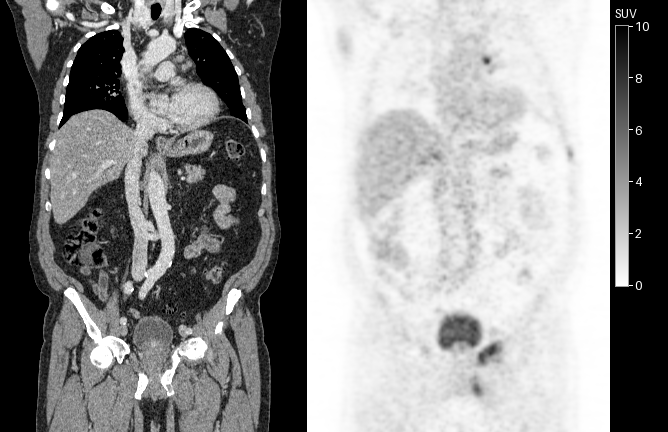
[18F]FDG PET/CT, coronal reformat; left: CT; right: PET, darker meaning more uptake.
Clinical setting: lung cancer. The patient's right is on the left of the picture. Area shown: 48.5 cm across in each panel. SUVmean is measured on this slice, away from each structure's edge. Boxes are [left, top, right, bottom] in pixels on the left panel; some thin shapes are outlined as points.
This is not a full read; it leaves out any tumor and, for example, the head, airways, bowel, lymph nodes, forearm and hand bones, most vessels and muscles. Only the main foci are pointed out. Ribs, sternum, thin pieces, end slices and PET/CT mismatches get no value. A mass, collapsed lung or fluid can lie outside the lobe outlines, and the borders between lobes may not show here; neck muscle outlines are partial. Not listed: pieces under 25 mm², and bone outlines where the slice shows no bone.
The plane lies in the middle of the trunk.
Urinary bladder, [133, 317, 172, 350], peak SUV 7.6 in this picture. Liver [49, 109, 134, 223] and [141, 143, 147, 157]: SUVmean 2.5. Right lower lobe: outline 74,103 97,103 124,118 121,119 115,113 103,108 89,108 71,113 59,125 64,106. Right middle lobe, [64, 76, 126, 117], SUVmean 0.7. Left upper lobe [184, 28, 246, 120]: SUVmean 0.6. Right upper lobe, [70, 30, 123, 79], SUVmean 0.6. Pancreas, [185, 164, 204, 182], SUVmean 2.2. Stomach [163, 129, 212, 157]: SUVmean 2.3. Left thyroid lobe [160, 0, 173, 18]: SUVmean 1.2. Right thyroid lobe [134, 0, 151, 27]: SUVmean 1.5. Myocardium outline 193,81 206,84 213,90 218,99 218,110 209,122 198,128 177,130 170,125 170,120 179,125 190,124 203,118 210,109 209,97 199,88 194,87 177,93 179,84: SUVmean 1.6. The left atrium is at [165, 95, 175, 117]. Right atrium, [129, 96, 162, 128], SUVmean 2.1. The left ventricle is at [170, 88, 209, 124], SUVmean 2.1. The aorta is at [148, 169, 174, 274] and [142, 36, 175, 68], SUVmean 2.1. The left common iliac artery is at [139, 274, 159, 298], SUVmean 1.7. Left external iliac or femoral artery: [186, 328, 190, 333]. The right iliac artery is at [123, 281, 133, 293] and [119, 316, 126, 323], SUVmean 1.7. The left external iliac vein is at [179, 324, 188, 336]. The right iliac vein is at [119, 324, 126, 335]. Inferior vena cava [124, 123, 154, 276]: SUVmean 1.9. Portal and splenic vein at [101, 159, 115, 167] and [180, 176, 184, 179]. The pulmonary artery is at [148, 61, 173, 80], SUVmean 1.9. Right gluteus medius at [59, 313, 66, 331]. The left gluteus minimus is at [233, 304, 239, 312]. Right gluteus minimus [67, 302, 81, 335]: SUVmean 0.8. The left iliopsoas is at [193, 293, 226, 345] and [212, 350, 228, 383], SUVmean 0.8. Right iliopsoas, [82, 298, 117, 335] and [82, 365, 97, 389], SUVmean 0.8. Left acetabulum and pubic bone, outline 194,338 200,338 203,341 205,345 203,355 195,358 181,357 179,359 170,378 173,392 168,395 160,381 161,376 173,364 174,352 187,339, SUVmean 2.0 outside the foci. The left ilium is at [226, 288, 240, 313] and [216, 322, 222, 332], SUVmean 1.4. Right hip bone around the acetabulum outline 68,288 72,288 77,294 88,317 100,332 101,339 112,336 126,343 128,355 125,355 120,362 88,335 87,326 79,311 73,301 65,295 64,292: SUVmean 1.5. Right pubic bone, [134, 373, 147, 398], SUVmean 1.5. The left clavicle is at [184, 0, 199, 12], SUVmean 0.6. Right clavicle, [101, 3, 113, 13], SUVmean 0.8. The right femur is at [90, 345, 112, 367], SUVmean 0.8. Right humerus: [46, 0, 58, 10]. Right ribs: [105, 24, 117, 29] and [85, 31, 94, 36] and [73, 43, 80, 50] and [67, 60, 72, 66] and [63, 75, 68, 85] and [60, 94, 64, 103] and [57, 112, 62, 123] and [49, 139, 54, 149] and [45, 168, 48, 177] and [45, 202, 50, 209]. Left ribs at [185, 22, 197, 27] and [213, 33, 220, 40] and [226, 49, 232, 57] and [235, 66, 239, 74] and [240, 86, 243, 97] and [246, 108, 250, 117] and [252, 125, 257, 136] and [261, 148, 265, 160] and [261, 183, 265, 193].
Focal uptake in the left hip bone, at [170, 343, 193, 364]: peak SUV 7.8 in this picture. A focus of increased uptake lies in the chest, left of the midline, at [174, 55, 183, 64]; peak SUV 7.5 in this picture. There is a focus of increased uptake in the left pubic bone (peak SUV 6.4 in this picture), at [165, 383, 173, 394].